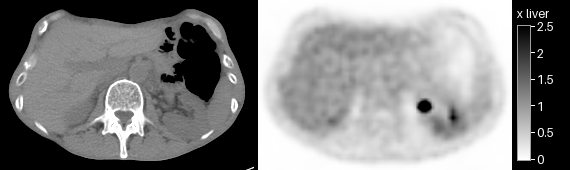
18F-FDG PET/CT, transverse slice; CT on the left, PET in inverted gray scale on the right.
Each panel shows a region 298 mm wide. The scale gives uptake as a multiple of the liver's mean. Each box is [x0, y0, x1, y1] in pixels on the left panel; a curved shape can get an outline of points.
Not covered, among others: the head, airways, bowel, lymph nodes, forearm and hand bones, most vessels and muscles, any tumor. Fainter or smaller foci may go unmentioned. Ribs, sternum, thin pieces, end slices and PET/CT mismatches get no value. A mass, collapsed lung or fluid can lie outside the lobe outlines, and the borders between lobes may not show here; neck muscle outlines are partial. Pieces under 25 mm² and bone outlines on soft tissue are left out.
Abdomen.
Anatomy and uptake:
Left kidney: [183, 95, 202, 122] and [163, 114, 184, 127]
Liver: [25, 22, 164, 132]; here 1.0 times the whole liver's mean
Spleen: [207, 81, 229, 126]; mean uptake 0.8 times the liver's
Stomach: [153, 45, 175, 63]; mean uptake 0.6 times the liver's
Aorta: [129, 61, 148, 81]; mean uptake 0.8 times the liver's
Inferior vena cava: [101, 67, 116, 81]
Left deep back muscles: [129, 129, 182, 159]; mean uptake 0.3 times the liver's
Right deep back muscles: [65, 129, 117, 158]; mean uptake 0.4 times the liver's
Left psoas: [146, 97, 156, 118]
Right psoas: [94, 97, 102, 114]
Vertebrae (parts of two levels): [91, 80, 147, 135] and outline 115,123 119,125 123,132 130,124 136,130 124,140 125,157 120,155 118,136 115,132 110,132; mean uptake 0.8 times the liver's
Right ribs: [17, 73, 25, 84] and [16, 96, 22, 109] and [36, 123, 45, 131]
Left ribs: [232, 100, 236, 109] and [202, 131, 212, 138]
Increased uptake in or close to the left kidney lies at [160, 100, 172, 111] and [193, 113, 197, 120]; highest among them: peak above 2.5 times the liver's mean, the top of the scale.